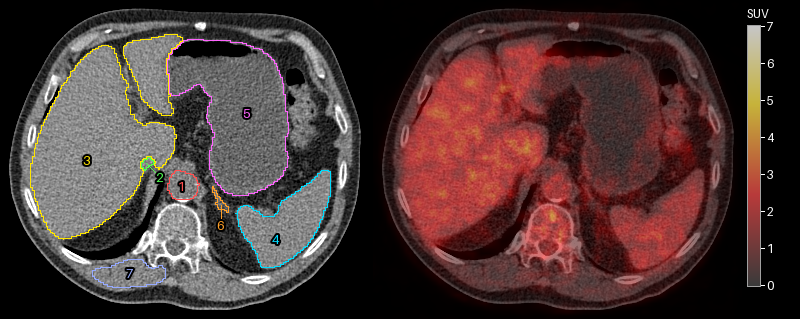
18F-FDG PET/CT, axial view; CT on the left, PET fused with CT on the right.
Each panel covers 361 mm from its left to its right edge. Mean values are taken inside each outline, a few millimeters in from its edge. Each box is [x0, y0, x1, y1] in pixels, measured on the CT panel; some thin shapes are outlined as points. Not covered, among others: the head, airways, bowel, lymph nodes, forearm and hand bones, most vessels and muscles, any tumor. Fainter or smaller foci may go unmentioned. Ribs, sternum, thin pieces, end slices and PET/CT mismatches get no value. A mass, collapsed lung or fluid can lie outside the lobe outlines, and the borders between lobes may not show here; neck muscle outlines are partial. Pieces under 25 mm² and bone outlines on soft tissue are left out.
Lower chest and upper abdomen.
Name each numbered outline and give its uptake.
1: aorta, SUVmean 2.0
2: inferior vena cava
3: liver, SUVmean 2.3
4: spleen, SUVmean 1.9
5: stomach, SUVmean 0.7
6: left adrenal gland
7: right deep back muscles, SUVmean 0.7
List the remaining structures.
Right lower lobe: outline 158,186 159,193 151,206 145,229 130,249 111,258 84,256 108,250 130,239 143,224
Portal and splenic vein: [135, 106, 145, 121]
Left deep back muscles: [180, 268, 243, 298]; SUVmean 0.7
Vertebra: [147, 203, 203, 273]; SUVmean 2.2
Right ribs: [44, 79, 56, 102] and [27, 126, 34, 147] and [26, 190, 37, 218] and [134, 232, 151, 253] and [63, 248, 89, 262]
Left ribs: [335, 107, 347, 132] and [340, 162, 345, 189] and [303, 233, 325, 256] and [201, 243, 207, 255] and [241, 276, 268, 282]